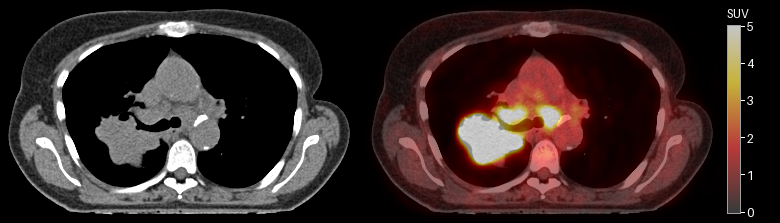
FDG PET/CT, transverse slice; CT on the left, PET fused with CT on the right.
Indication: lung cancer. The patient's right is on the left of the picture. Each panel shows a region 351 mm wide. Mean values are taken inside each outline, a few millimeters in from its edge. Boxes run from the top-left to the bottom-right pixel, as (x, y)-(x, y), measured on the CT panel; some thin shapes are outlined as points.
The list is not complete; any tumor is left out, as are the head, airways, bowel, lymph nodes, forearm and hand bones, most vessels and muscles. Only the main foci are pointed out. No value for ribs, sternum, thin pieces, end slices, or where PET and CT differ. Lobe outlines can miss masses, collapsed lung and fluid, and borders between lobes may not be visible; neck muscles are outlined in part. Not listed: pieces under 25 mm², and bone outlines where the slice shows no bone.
The slice passes through the chest.
Outlined structures:
Left lower lobe: (198, 129)-(290, 186); SUVmean about 0.3
Right lower lobe: outline (67, 122) (93, 127) (93, 138) (103, 147) (111, 165) (117, 169) (131, 168) (135, 176) (146, 171) (146, 153) (163, 142) (166, 151) (162, 166) (136, 185) (107, 183) (87, 168); SUVmean about 0.5
Left upper lobe: (169, 35)-(296, 135); SUVmean about 0.3
Right upper lobe: (63, 36)-(168, 125); SUVmean about 0.4
Aorta: (158, 58)-(200, 101) and (189, 119)-(219, 149); SUVmean about 1.6
Left deep back muscles: (184, 187)-(214, 202); SUVmean about 0.8
Right deep back muscles: (146, 186)-(174, 200); SUVmean about 1.0
Left scapula: outline (312, 135) (316, 135) (318, 140) (305, 149) (302, 162) (297, 170) (274, 191) (274, 187) (283, 181) (296, 167) (302, 155) (304, 142)
Right scapula: (36, 137)-(79, 184)
Sternum: (161, 22)-(190, 36)
Vertebra: (167, 141)-(194, 172) and (164, 179)-(196, 192); SUVmean about 1.9
Right ribs: (80, 46)-(100, 60) and (58, 72)-(66, 86) and (57, 102)-(65, 120) and (66, 136)-(79, 166) and (121, 168)-(166, 191)
Left ribs: (260, 42)-(279, 58) and (291, 69)-(300, 88) and (294, 110)-(300, 135) and (258, 162)-(282, 188)
An area of increased uptake lies in the right lung field, in or next to the right lower lobe, covering (94, 105)-(164, 164); peak over SUV 5, where the scale ends. A focus of increased uptake lies in the chest, near the midline, next to the aorta, at (173, 105)-(197, 128); peak over SUV 5, where the scale ends.